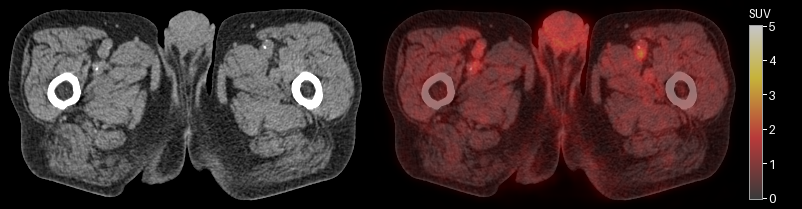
18F-FDG PET/CT, transverse slice; CT on the left, PET fused with CT on the right.
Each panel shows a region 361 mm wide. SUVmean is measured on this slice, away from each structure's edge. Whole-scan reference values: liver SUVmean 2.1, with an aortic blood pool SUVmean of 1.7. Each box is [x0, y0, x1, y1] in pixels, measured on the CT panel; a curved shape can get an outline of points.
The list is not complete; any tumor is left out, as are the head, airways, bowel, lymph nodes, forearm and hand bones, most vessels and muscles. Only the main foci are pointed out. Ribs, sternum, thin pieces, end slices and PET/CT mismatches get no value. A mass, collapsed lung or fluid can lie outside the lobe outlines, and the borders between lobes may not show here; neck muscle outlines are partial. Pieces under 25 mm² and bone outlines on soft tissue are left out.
Upper thighs.
Left gluteus maximus [266, 139, 320, 177]: SUVmean 0.6. The right gluteus maximus is at [52, 127, 123, 180], SUVmean 0.6. Left femur, [291, 71, 322, 109], SUVmean 0.7. Right femur [47, 72, 80, 109]: SUVmean 0.7.